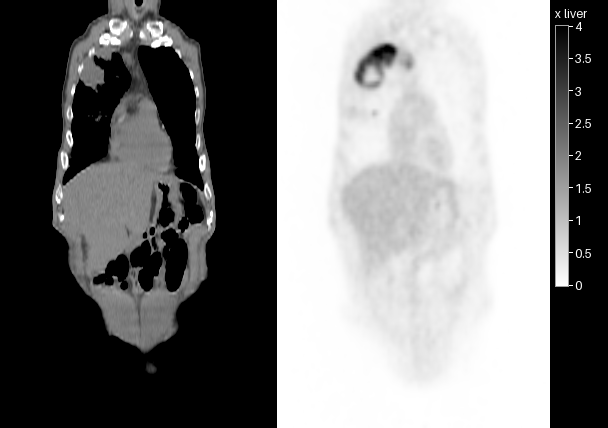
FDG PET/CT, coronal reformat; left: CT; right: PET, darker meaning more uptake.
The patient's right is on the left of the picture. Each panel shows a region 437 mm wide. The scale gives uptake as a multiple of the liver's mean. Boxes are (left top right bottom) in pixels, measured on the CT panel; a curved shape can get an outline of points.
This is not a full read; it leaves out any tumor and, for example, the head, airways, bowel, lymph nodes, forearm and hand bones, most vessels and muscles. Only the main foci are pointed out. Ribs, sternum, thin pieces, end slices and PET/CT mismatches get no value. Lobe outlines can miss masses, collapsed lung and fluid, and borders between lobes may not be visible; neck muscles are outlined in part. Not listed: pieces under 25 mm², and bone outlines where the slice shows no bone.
The plane lies in the front part of the trunk.
Structures:
Liver: (63 162 167 271); here 0.9 times the whole liver's mean
Left lower lobe: (176 153 202 186)
Right lower lobe: outline 79,162 88,162 88,165 85,165 84,168 80,168 79,171 75,171 74,174 72,174 71,177 69,177 68,180 65,180 63,183 64,175 68,169 71,169 72,166 78,166
Left upper lobe: (138 47 195 165); mean uptake 0.2 times the liver's
Stomach: (129 178 181 249); mean uptake 0.7 times the liver's
Right thyroid lobe: (132 9 137 18)
Myocardium: outline 150,128 161,128 162,131 167,131 170,134 173,155 167,171 159,171 158,168 154,168 151,162 147,161 143,155 143,134 149,131
Right atrium: (108 106 124 152); mean uptake 0.7 times the liver's
Left ventricle: (149 134 169 168); mean uptake 0.7 times the liver's
Right ventricle: (116 103 159 168); mean uptake 0.7 times the liver's
Pulmonary artery: (141 100 155 108)
Left clavicle: (146 22 162 36); mean uptake 0.5 times the liver's
Right clavicle: (109 19 126 36); mean uptake 0.7 times the liver's
Sternum: (140 31 145 40) and (151 41 153 46)
Right ribs: (89 50 93 55) and (78 66 82 71) and (72 84 74 96) and (67 109 71 118) and (67 131 71 146) and (61 153 67 168) and (56 187 61 202)
Left ribs: (176 50 180 55) and (190 72 192 77) and (195 87 198 96) and (195 109 199 124) and (195 134 199 149) and (199 156 204 171) and (205 184 211 199)
Increased uptake in the chest, right of the midline covers (77 44 120 86) (peak above 4 times the liver's mean, the top of the scale). There is a focus of increased uptake in the chest, near the midline (peak uptake 1.9 times the liver's mean), at (127 56 134 68).